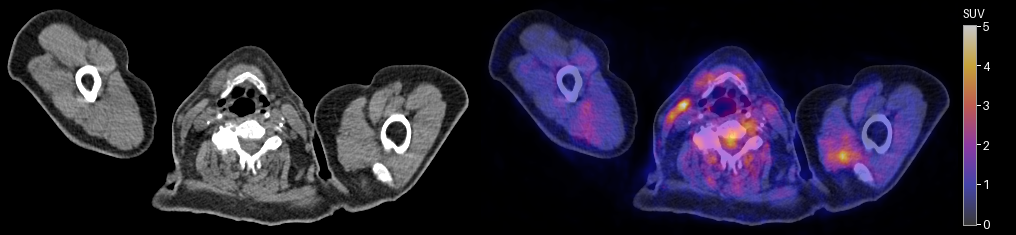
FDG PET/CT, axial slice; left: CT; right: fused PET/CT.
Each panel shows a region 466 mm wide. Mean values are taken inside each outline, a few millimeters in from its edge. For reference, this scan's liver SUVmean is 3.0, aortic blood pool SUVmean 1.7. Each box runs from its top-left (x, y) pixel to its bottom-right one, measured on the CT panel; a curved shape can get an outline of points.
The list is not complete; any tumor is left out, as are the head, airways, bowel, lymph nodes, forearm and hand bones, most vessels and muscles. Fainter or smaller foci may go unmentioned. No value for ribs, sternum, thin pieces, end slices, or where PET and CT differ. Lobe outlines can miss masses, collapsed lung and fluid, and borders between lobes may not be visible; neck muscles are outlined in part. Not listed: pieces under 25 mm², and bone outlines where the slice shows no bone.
The slice passes through the middle of the neck.
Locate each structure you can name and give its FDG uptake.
Anatomy and uptake:
- Left humerus: (381, 113) to (410, 154); mean SUV 0.7
- Right humerus: (76, 65) to (100, 102); mean SUV 0.8
- Left scapula: (373, 164) to (391, 183)
- Cervical vertebrae (parts of two levels): (212, 120) to (264, 148) and (274, 126) to (280, 130) and outline (274, 135) (279, 137) (280, 144) (277, 147) (268, 148) (253, 160) (254, 171) (248, 167) (248, 158) (244, 154) (238, 153) (237, 149) (234, 148) (240, 149) (251, 157) and (228, 138) to (236, 142) and (240, 154) to (247, 167); mean SUV 2.5
A focus of increased uptake lies in the middle of the neck, far right of the midline, at (198, 102) to (205, 108); peak above the display maximum of SUV 5.